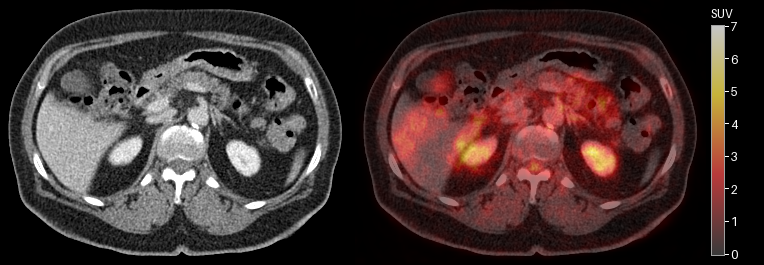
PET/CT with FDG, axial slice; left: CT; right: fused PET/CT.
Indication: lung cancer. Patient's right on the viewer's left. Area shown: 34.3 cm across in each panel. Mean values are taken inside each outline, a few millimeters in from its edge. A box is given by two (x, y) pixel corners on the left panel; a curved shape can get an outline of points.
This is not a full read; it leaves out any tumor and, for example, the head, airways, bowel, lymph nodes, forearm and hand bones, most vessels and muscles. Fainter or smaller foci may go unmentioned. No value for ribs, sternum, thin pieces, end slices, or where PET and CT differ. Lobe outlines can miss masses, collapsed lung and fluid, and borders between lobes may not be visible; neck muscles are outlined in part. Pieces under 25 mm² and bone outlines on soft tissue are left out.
The slice passes through the abdomen.
[{"structure": "left adrenal gland", "location": "(215, 108)-(229, 124)"}, {"structure": "gallbladder", "location": "(61, 71)-(91, 93)", "uptake": "SUVmean 1.3"}, {"structure": "left kidney", "location": "(226, 140)-(259, 175)", "uptake": "SUVmean 4.0"}, {"structure": "right kidney", "location": "(110, 137)-(140, 164)", "uptake": "SUVmean 3.5"}, {"structure": "liver", "location": "(37, 93)-(126, 192)", "uptake": "SUVmean 1.6"}, {"structure": "pancreas", "location": "(166, 71)-(229, 106)", "uptake": "SUVmean 2.0"}, {"structure": "spleen", "location": "(284, 148)-(306, 186)"}, {"structure": "stomach", "location": "(143, 48)-(254, 87)", "uptake": "SUVmean 0.5"}, {"structure": "aorta", "location": "(187, 107)-(208, 126)", "uptake": "SUVmean 2.2"}, {"structure": "inferior vena cava", "location": "(146, 108)-(174, 123)"}, {"structure": "portal and splenic vein", "location": "(144, 97)-(168, 113) and (186, 84)-(206, 92)"}, {"structure": "left deep back muscles", "location": "(184, 182)-(242, 230)", "uptake": "SUVmean 0.9"}, {"structure": "right deep back muscles", "location": "(109, 184)-(173, 229)", "uptake": "SUVmean 1.1"}, {"structure": "vertebrae (parts of two levels)", "location": "(164, 127)-(200, 139) and (164, 170)-(191, 201)"}, {"structure": "right ribs", "location": "(37, 82)-(43, 91) and (33, 155)-(46, 178) and (141, 175)-(151, 184) and (85, 197)-(103, 206)"}, {"structure": "left ribs", "location": "(306, 79)-(317, 101) and (306, 147)-(319, 175) and (206, 177)-(218, 186) and (244, 202)-(263, 208)"}]
Increased uptake in or close to the left kidney lies at (231, 147)-(256, 169); peak SUV 5.7 in this picture. Increased uptake in or close to the right kidney lies at (103, 142)-(121, 160); peak SUV 4.6 in this picture.